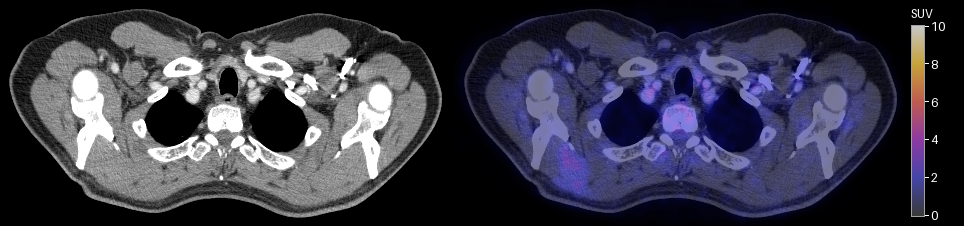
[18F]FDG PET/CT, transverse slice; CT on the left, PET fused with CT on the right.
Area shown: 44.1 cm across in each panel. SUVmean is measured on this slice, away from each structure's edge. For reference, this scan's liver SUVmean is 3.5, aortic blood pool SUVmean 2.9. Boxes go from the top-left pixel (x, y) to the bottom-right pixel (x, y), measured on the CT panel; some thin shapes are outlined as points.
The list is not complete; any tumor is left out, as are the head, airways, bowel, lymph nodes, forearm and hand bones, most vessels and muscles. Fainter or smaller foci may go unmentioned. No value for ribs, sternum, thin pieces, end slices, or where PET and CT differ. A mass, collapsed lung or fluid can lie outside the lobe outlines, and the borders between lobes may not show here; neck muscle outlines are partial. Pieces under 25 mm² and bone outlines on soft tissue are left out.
Lower neck and top of the chest.
[{"structure": "left upper lobe", "location": "(250, 90) to (307, 152)", "uptake": "SUVmean about 0.8, well below the liver"}, {"structure": "right upper lobe", "location": "(145, 91) to (203, 146)", "uptake": "SUVmean about 0.8, well below the liver"}, {"structure": "left thyroid lobe", "location": "(230, 56) to (248, 82)"}, {"structure": "right thyroid lobe", "location": "(208, 56) to (229, 79)"}, {"structure": "left deep back muscles", "location": "(227, 153) to (257, 178)", "uptake": "SUVmean about 1.2"}, {"structure": "right deep back muscles", "location": "(187, 151) to (218, 176)", "uptake": "SUVmean about 1.4"}, {"structure": "left clavicle", "location": "(245, 51) to (294, 77)", "uptake": "SUVmean about 0.9"}, {"structure": "right clavicle", "location": "(164, 56) to (205, 76)", "uptake": "SUVmean about 0.9"}, {"structure": "left humerus", "location": "(363, 85) to (390, 116)", "uptake": "SUVmean about 0.7"}, {"structure": "right humerus", "location": "(72, 71) to (101, 100)", "uptake": "SUVmean about 0.7"}, {"structure": "left scapula", "location": "(341, 103) to (388, 178)", "uptake": "SUVmean about 0.9"}, {"structure": "right scapula", "location": "(71, 96) to (113, 169)", "uptake": "SUVmean about 1.1"}, {"structure": "vertebrae (parts of two levels)", "location": "(208, 105) to (241, 130) and (190, 134) to (217, 159) and (232, 136) to (257, 161)", "uptake": "SUVmean about 2.2"}, {"structure": "right ribs", "location": "(147, 87) to (167, 101) and (133, 119) to (144, 136) and (148, 136) to (198, 161)"}, {"structure": "left ribs", "location": "(285, 87) to (304, 104) and (307, 127) to (320, 144) and outline (247, 136) (273, 153) (291, 157) (294, 160) (292, 166) (278, 169) (265, 162) (259, 157)"}]